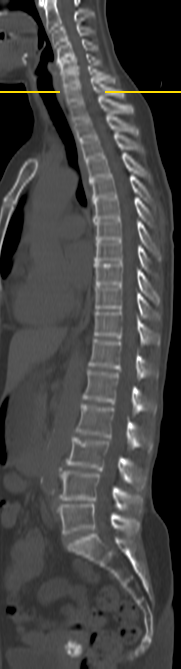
Sagittal CT along the spine; the yellow line, broken over the vertebra, marks the level of the next picture.
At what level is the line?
Level: C7.
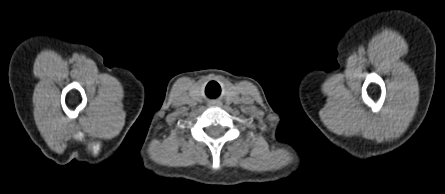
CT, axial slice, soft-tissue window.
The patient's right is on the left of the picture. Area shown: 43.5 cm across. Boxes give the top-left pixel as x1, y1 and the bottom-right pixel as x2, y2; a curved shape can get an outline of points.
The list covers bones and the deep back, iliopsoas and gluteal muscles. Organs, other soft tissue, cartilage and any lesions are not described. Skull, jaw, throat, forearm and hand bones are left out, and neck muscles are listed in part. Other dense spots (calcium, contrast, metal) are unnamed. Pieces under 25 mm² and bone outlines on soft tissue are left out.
| Structure | Location |
|---|---|
| C7 vertebra | outline 209,108 227,112 232,117 232,127 203,125 202,131 208,137 215,140 233,129 238,131 235,138 222,143 216,167 209,146 197,139 190,128 177,125 179,120 195,125 197,117 |
| left humerus | x1=362 y1=73 x2=385 y2=112 |
| right humerus | x1=61 y1=82 x2=86 y2=119 |
| left deep back muscles (part) | x1=223 y1=142 x2=245 y2=164 |
| right deep back muscles (part) | x1=180 y1=140 x2=207 y2=162 |